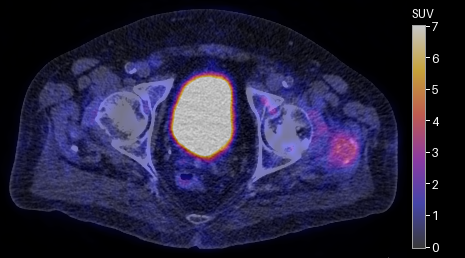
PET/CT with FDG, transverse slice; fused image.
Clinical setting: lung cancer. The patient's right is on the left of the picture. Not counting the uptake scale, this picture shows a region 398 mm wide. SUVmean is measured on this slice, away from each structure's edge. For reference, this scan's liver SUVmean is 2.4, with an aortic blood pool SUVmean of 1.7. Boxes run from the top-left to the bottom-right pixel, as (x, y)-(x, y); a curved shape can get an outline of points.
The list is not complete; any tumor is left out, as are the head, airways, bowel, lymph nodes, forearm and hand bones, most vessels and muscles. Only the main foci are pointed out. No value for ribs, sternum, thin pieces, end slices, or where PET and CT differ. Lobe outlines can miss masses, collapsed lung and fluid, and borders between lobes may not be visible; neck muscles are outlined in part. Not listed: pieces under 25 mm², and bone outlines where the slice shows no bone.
The slice passes through the pelvis.
On this slice:
- Urinary bladder: (171, 71)-(233, 154); peak over SUV 7, where the scale ends
- Left femoral artery: (283, 76)-(293, 87)
- Right femoral artery: (124, 62)-(136, 73)
- Left femoral vein: (266, 74)-(282, 90)
- Right femoral vein: (137, 62)-(150, 76)
- Left gluteus maximus: outline (358, 176) (367, 177) (370, 190) (351, 203) (274, 216) (250, 226) (226, 224) (226, 217) (232, 211) (261, 197) (328, 190); SUVmean about 0.6
- Right gluteus maximus: (37, 159)-(173, 230); SUVmean about 0.6
- Left gluteus medius: (322, 173)-(341, 180)
- Right gluteus medius: (51, 117)-(82, 160); SUVmean about 1.1
- Right gluteus minimus: (74, 128)-(88, 144)
- Left iliopsoas: (308, 82)-(330, 107); SUVmean about 0.9
- Right iliopsoas: (91, 68)-(120, 87); SUVmean about 0.7
- Left hip bone around the acetabulum: (245, 85)-(301, 184); SUVmean about 1.2
- Right hip bone around the acetabulum: outline (169, 77) (173, 77) (173, 84) (154, 111) (150, 137) (150, 160) (154, 170) (151, 173) (131, 156) (115, 149) (112, 140) (133, 134) (143, 116) (140, 104) (131, 93) (135, 85); SUVmean about 1.0
- Coccyx or lowest sacrum: (186, 214)-(208, 223)
- Left femur: (265, 104)-(311, 152); SUVmean about 0.9
- Right femur: (95, 90)-(147, 140); SUVmean about 0.6